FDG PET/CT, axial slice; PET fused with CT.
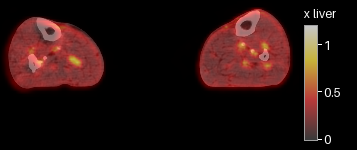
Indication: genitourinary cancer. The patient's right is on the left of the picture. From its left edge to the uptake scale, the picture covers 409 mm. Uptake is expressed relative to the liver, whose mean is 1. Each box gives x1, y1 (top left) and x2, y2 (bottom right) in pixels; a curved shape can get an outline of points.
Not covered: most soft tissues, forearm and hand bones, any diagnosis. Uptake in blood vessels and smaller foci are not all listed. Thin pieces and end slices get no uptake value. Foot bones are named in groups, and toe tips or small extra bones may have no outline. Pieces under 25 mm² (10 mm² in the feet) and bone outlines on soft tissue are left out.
Lower legs.
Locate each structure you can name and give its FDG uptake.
Outlined structures:
- Left fibula: x1=259 y1=49 x2=268 y2=60
- Right fibula: x1=28 y1=54 x2=41 y2=71; mean uptake 0.3 times the liver's
- Left tibia: x1=235 y1=11 x2=259 y2=36; mean uptake 0.2 times the liver's
- Right tibia: x1=36 y1=18 x2=61 y2=41; mean uptake 0.2 times the liver's